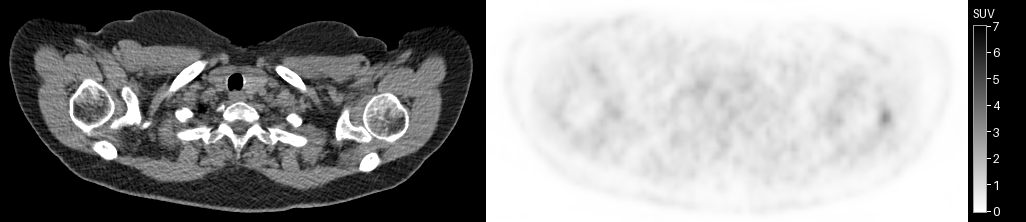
PET/CT with FDG, axial slice; left: CT; right: PET, darker meaning more uptake.
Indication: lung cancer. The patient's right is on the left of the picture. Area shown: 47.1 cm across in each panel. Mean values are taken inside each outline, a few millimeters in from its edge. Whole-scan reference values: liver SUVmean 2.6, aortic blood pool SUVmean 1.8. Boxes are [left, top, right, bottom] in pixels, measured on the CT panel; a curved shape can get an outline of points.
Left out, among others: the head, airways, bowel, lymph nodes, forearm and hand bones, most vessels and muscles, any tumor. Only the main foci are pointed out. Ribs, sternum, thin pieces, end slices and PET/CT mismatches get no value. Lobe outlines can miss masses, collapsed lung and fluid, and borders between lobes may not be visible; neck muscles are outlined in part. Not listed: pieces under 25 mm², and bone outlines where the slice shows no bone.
Lower neck and top of the chest.
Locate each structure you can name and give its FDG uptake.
On this slice:
Left lobe of the thyroid: [244, 69, 263, 94]; mean SUV 1.2, below the liver
Right lobe of the thyroid: [216, 67, 243, 90]
Left paraspinal muscles: [245, 141, 271, 166]; mean SUV 0.7
Right paraspinal muscles: [205, 140, 231, 163]; mean SUV 0.8
Left clavicle: [276, 66, 305, 90]
Right clavicle: outline 200,61 205,62 203,68 188,82 168,95 175,79 187,67 and [138, 122, 149, 128]; mean SUV 0.7
Left humerus: [363, 93, 408, 142]; mean SUV 1.0
Right humerus: [70, 78, 114, 131]; mean SUV 0.6
Left scapula: [336, 110, 372, 142] and [360, 153, 379, 170]; mean SUV 0.9
Right scapula: [109, 88, 142, 129] and [94, 140, 116, 158]; mean SUV 1.2
Vertebrae (parts of two levels): [223, 103, 257, 120] and [205, 124, 231, 143] and [249, 126, 274, 143] and [223, 130, 254, 157]; mean SUV 1.2
Right ribs: [177, 109, 192, 120] and [178, 127, 209, 139]
Left ribs: [286, 115, 300, 125] and [269, 128, 305, 145]